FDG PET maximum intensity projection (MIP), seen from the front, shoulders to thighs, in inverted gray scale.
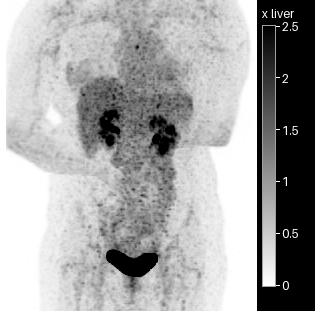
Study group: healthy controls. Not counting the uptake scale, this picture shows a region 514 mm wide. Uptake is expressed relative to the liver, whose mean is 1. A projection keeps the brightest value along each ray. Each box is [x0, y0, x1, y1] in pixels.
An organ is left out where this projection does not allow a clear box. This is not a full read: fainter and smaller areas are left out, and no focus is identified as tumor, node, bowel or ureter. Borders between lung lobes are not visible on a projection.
| Structure | Location | Uptake |
|---|---|---|
| liver | [77, 75, 189, 156] | projected value about 1.4 x the liver's mean |
| right kidney | [89, 101, 126, 150] | peak above 2.5 times the liver's mean, the top of the scale |
| left kidney | [144, 104, 182, 162] | peak above 2.5 times the liver's mean, the top of the scale |
| urinary bladder | [105, 249, 157, 277] | peak above 2.5 times the liver's mean, the top of the scale |
There is also increased uptake at [106, 249, 111, 261] on this projection (peak above 2.5 times the liver's mean, the top of the scale).